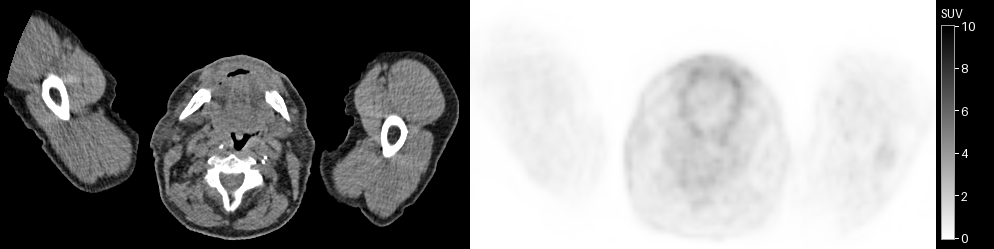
FDG PET/CT, transverse slice; left: CT; right: PET, darker meaning more uptake.
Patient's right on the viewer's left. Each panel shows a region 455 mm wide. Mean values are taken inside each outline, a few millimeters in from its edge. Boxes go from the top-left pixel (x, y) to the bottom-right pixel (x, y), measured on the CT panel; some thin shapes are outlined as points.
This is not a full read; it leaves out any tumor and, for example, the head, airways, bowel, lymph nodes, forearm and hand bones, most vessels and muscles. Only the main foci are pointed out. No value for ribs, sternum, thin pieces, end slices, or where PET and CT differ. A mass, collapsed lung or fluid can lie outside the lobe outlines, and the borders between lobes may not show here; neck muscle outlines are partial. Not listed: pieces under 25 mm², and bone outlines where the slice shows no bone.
Level of the upper cervical spine.
| Structure | Location | Uptake |
|---|---|---|
| left humerus | (381, 114) to (406, 157) | SUVmean 0.7 |
| right humerus | (43, 74) to (69, 120) | SUVmean 0.7 |
| cervical vertebra | (206, 155) to (260, 211) | SUVmean 1.9 |